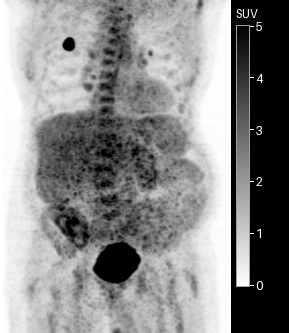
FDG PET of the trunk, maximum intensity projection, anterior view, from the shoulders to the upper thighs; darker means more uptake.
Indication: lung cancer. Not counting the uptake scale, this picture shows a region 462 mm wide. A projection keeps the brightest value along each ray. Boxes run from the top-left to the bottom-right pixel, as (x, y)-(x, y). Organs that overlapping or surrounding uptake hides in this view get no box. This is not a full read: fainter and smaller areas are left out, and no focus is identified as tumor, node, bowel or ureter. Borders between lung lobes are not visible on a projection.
[{"structure": "heart", "location": "(96, 65)-(176, 116)", "uptake": "peak SUV 3.8 in this picture"}, {"structure": "liver", "location": "(33, 107)-(146, 210)", "uptake": "projected value about SUV 3.3"}, {"structure": "spleen", "location": "(130, 115)-(188, 167)", "uptake": "projected value about SUV 2.7"}, {"structure": "right kidney", "location": "(47, 130)-(84, 185)", "uptake": "peak SUV 4.6 in this picture"}, {"structure": "left kidney", "location": "(124, 140)-(162, 194)", "uptake": "peak over SUV 5, where the scale ends"}, {"structure": "urinary bladder", "location": "(91, 239)-(140, 287)", "uptake": "peak over SUV 5, where the scale ends"}]
There is a focus of increased uptake in the right lung field, in or next to the right upper lobe (peak over SUV 5, where the scale ends), at (61, 37)-(74, 50). Focal uptake over the spine, at (96, 148)-(115, 158): peak over SUV 5, where the scale ends. A focus of increased uptake lies in the chest, left of the midline, at (118, 45)-(124, 59); peak over SUV 5, where the scale ends. A focus of increased uptake lies in the chest, near the midline, at (106, 68)-(118, 86); peak SUV 4.5 in this picture.
Further areas of uptake project over the abdomen or pelvis at (59, 211)-(82, 243), (80, 229)-(89, 240), (55, 205)-(64, 211) and (80, 223)-(87, 229); brightest of these: peak over SUV 5, where the scale ends.